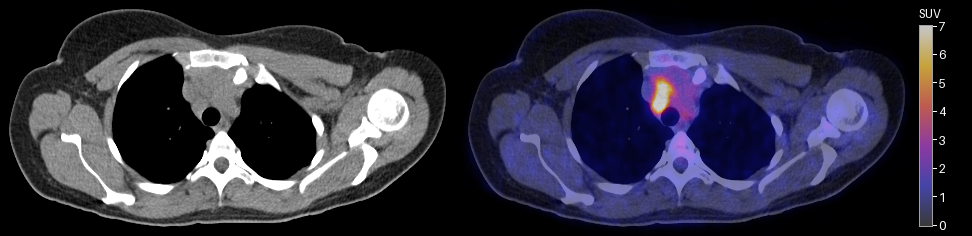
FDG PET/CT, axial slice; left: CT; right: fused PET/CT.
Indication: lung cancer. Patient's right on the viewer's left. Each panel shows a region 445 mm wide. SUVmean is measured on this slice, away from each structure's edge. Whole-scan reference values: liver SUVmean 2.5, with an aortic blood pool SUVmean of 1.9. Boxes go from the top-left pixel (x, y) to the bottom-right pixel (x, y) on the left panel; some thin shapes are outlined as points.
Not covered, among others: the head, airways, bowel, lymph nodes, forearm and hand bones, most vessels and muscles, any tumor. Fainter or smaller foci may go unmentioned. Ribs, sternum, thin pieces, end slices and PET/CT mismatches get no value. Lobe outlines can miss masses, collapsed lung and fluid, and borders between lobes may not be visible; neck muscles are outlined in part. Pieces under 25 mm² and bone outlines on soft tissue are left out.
The slice passes through the chest.
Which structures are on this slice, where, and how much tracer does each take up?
Anatomy and uptake:
- Left upper lobe: (228, 84) to (315, 179); SUVmean about 0.7, well below the liver
- Right upper lobe: (113, 57) to (213, 182); SUVmean about 0.6, well below the liver
- Left deep back muscles: (225, 178) to (252, 202); SUVmean about 0.9
- Right deep back muscles: (187, 178) to (215, 202); SUVmean about 0.9
- Left clavicle: (234, 68) to (246, 83)
- Left humerus: (367, 89) to (408, 131); SUVmean about 1.0
- Left scapula: (349, 116) to (382, 184) and (300, 153) to (346, 191); SUVmean about 1.2
- Right scapula: outline (63, 134) (77, 135) (80, 138) (81, 155) (87, 165) (109, 189) (129, 195) (133, 201) (130, 204) (107, 204) (103, 186) (83, 164) (78, 148) (62, 139)
- Sternum: (189, 49) to (243, 68)
- Vertebrae (parts of two levels): (211, 132) to (235, 148) and outline (211, 149) (233, 151) (233, 163) (247, 172) (252, 182) (233, 176) (219, 193) (209, 176) (204, 174) (191, 179) (199, 169) (208, 165); SUVmean about 1.2
- Right ribs: (117, 63) to (136, 90) and (108, 140) to (122, 163) and (198, 153) to (206, 166) and (140, 184) to (173, 193)
- Left ribs: (256, 66) to (279, 90) and (313, 117) to (323, 134) and (308, 151) to (323, 168) and outline (238, 152) (244, 164) (259, 177) (292, 183) (289, 187) (277, 190) (259, 182) (238, 165) (236, 161)
A focus of increased uptake lies in the chest, right of the midline, next to the right upper lobe, at (192, 76) to (216, 114); peak over SUV 7, where the scale ends.